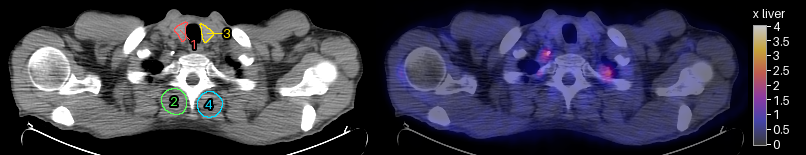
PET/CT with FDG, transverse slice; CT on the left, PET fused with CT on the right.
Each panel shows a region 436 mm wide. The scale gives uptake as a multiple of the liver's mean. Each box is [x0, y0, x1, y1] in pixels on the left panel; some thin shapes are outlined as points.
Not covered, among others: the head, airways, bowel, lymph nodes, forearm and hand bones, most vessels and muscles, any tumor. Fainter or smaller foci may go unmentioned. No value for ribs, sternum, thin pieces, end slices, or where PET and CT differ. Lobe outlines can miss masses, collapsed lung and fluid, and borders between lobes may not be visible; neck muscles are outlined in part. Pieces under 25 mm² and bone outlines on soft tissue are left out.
Lower neck and top of the chest.
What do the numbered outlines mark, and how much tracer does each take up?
1: right thyroid lobe
2: right deep back muscles, mean uptake 0.5 times the liver's
3: left thyroid lobe
4: left deep back muscles, mean uptake 0.6 times the liver's
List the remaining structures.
Right upper lobe: [152, 64, 161, 71]
Left clavicle: [233, 29, 250, 47]
Right clavicle: [124, 28, 143, 54]
Left humerus: [310, 60, 336, 87]
Right humerus: [28, 46, 71, 92]; mean uptake 0.1 times the liver's
Left scapula: outline 309,68 327,88 307,99 315,113 315,119 305,130 301,127 304,100 284,95 280,89 298,84; mean uptake 0.4 times the liver's
Right scapula: [58, 74, 100, 94] and [52, 106, 73, 124]; mean uptake 0.3 times the liver's
Vertebrae (parts of two levels): [179, 54, 208, 66] and outline 184,68 202,68 214,83 199,92 192,107 186,91 169,83; mean uptake 0.5 times the liver's
Right ribs: [136, 49, 149, 58] and [167, 62, 178, 70] and [130, 72, 146, 83]
Left ribs: [239, 56, 252, 65] and [208, 63, 223, 76] and [231, 79, 255, 89]
There is a focus of increased uptake in the lower neck or upper chest, right of the midline (peak uptake 2.0 times the liver's mean), at [166, 49, 174, 59]. There is a focus of increased uptake in the lower neck or upper chest, left of the midline, next to a left rib (peak uptake 2.0 times the liver's mean), at [226, 66, 237, 79].